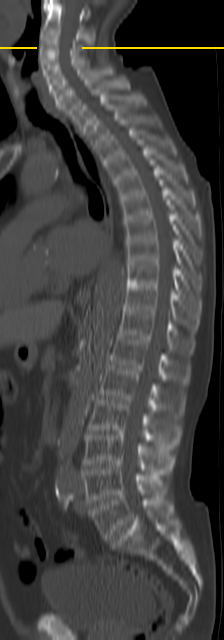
The yellow line on this side view shows where the following axial slice lies.
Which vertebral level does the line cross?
The line crosses the C3 vertebral body.
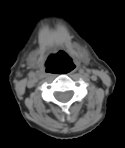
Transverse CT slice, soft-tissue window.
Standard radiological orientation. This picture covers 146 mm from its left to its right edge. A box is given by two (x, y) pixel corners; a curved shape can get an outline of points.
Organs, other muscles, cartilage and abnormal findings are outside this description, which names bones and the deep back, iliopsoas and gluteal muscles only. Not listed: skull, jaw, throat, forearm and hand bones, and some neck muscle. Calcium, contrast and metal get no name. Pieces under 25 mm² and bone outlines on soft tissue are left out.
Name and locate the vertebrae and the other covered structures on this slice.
C3 vertebra: (40, 75)-(87, 115)